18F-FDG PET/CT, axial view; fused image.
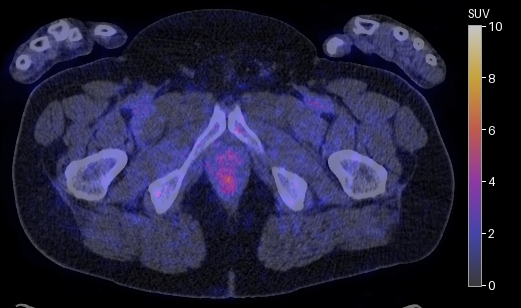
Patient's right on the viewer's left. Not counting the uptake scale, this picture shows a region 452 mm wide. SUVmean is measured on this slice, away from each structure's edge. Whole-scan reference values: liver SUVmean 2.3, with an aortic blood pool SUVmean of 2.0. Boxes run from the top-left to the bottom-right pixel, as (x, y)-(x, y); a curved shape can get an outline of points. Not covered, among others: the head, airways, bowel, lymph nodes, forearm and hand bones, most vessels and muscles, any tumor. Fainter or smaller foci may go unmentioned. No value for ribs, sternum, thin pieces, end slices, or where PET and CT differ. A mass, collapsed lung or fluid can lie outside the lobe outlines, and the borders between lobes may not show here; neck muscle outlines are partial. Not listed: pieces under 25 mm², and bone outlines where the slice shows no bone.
The slice passes through the pelvis.
[{"structure": "left gluteus maximus", "location": "(262, 207)-(392, 268)", "uptake": "SUVmean about 0.8"}, {"structure": "right gluteus maximus", "location": "(76, 209)-(202, 269)", "uptake": "SUVmean about 0.8"}, {"structure": "left iliopsoas", "location": "(331, 118)-(353, 146)", "uptake": "SUVmean about 1.3"}, {"structure": "right iliopsoas", "location": "(96, 112)-(124, 145)", "uptake": "SUVmean about 1.1"}, {"structure": "left ischium and pubic bone", "location": "outline (236, 106) (248, 128) (261, 142) (265, 160) (295, 173) (305, 182) (301, 209) (294, 211) (286, 205) (265, 161) (229, 131) (228, 116)", "uptake": "SUVmean about 1.9"}, {"structure": "right ischium and pubic bone", "location": "outline (216, 106) (224, 113) (224, 129) (190, 164) (170, 206) (164, 212) (157, 212) (149, 186) (185, 163)", "uptake": "SUVmean about 1.9"}, {"structure": "left femur", "location": "(328, 149)-(386, 199)", "uptake": "SUVmean about 1.2"}, {"structure": "right femur", "location": "(65, 148)-(126, 200)", "uptake": "SUVmean about 1.4"}]
Further areas of uptake in the abdomen or pelvis: (220, 173)-(233, 190); peak SUV 5.4 in this picture.